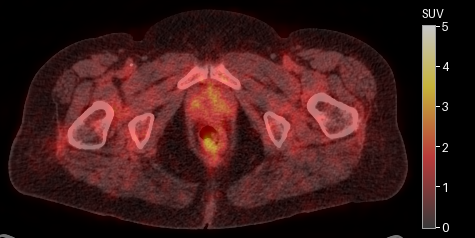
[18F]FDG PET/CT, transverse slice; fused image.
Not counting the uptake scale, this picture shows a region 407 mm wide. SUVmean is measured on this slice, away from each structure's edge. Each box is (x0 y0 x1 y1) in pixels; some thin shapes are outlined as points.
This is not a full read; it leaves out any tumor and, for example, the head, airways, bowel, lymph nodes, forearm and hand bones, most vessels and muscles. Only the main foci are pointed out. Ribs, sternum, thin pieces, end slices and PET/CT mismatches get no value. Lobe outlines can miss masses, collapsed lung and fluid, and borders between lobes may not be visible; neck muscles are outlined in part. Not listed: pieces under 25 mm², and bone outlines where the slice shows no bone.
Pelvic level.
[{"structure": "left gluteus maximus", "location": "(232 140 359 207)", "uptake": "SUVmean about 0.7"}, {"structure": "right gluteus maximus", "location": "(64 152 189 205)", "uptake": "SUVmean about 0.7"}, {"structure": "left iliopsoas", "location": "(303 72 325 93)", "uptake": "SUVmean about 1.1"}, {"structure": "right iliopsoas", "location": "(95 82 116 101)", "uptake": "SUVmean about 0.9"}, {"structure": "left ischium", "location": "(264 111 290 147)", "uptake": "SUVmean about 1.3"}, {"structure": "left pubic bone", "location": "(210 63 240 90)", "uptake": "SUVmean about 1.8"}, {"structure": "right ischium", "location": "(129 112 153 148)", "uptake": "SUVmean about 1.5"}, {"structure": "right pubic bone", "location": "(178 66 208 88)", "uptake": "SUVmean about 1.7"}, {"structure": "left femur", "location": "(306 92 359 138)", "uptake": "SUVmean about 1.0"}, {"structure": "right femur", "location": "(67 101 113 149)", "uptake": "SUVmean about 1.1"}]